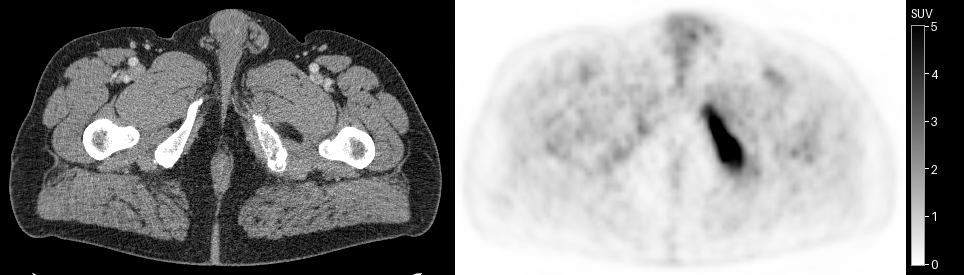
18F-FDG PET/CT, axial view; CT on the left, PET in inverted gray scale on the right.
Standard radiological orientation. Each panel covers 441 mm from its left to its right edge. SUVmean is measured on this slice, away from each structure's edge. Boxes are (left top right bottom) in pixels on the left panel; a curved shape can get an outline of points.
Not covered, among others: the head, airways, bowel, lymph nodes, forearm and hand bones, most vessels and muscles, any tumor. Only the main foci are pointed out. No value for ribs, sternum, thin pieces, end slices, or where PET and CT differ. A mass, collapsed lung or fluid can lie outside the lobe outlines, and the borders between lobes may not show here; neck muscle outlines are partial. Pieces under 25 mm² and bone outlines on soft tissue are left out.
The slice passes through the pelvis.
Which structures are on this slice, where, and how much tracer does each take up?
Left gluteus maximus (243 178 404 237): SUVmean 0.7. Right gluteus maximus (49 172 185 237): SUVmean 0.6. The left inferior pubic (ischiopubic) ramus and ischium are at (252 111 288 171), no mean, as the focus overlaps it. The right inferior pubic (ischiopubic) ramus and ischium are at outline 200,97 202,101 197,106 179,156 171,167 163,167 155,162 155,149 183,125 189,106, SUVmean 1.6. Left femur (319 127 375 168): SUVmean 1.4. The right femur is at (83 119 138 159), SUVmean 1.4.
Increased uptake in the left hip bone covers (252 109 287 166) (peak above SUV 5, the top of the scale).